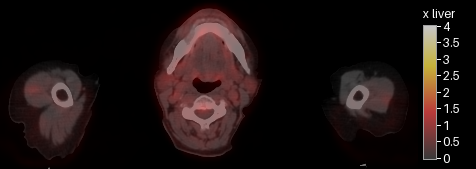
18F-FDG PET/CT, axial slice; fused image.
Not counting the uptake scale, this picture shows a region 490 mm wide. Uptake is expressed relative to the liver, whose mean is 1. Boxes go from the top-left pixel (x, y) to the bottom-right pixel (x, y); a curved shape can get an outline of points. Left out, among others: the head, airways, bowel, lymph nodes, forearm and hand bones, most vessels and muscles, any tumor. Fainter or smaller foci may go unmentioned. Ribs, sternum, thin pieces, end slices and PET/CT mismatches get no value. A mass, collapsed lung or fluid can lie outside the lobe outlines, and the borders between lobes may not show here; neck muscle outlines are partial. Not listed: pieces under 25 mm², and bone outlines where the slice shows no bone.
Level of the middle cervical spine.
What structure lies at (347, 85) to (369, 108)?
Left humerus, mean uptake 0.2 times the liver's.
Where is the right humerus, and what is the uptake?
At (51, 83) to (72, 107); mean uptake 0.2 times the liver's.
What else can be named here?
Cervical vertebra: (183, 95) to (226, 129)